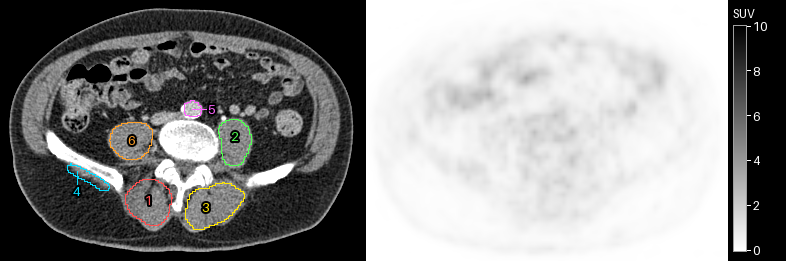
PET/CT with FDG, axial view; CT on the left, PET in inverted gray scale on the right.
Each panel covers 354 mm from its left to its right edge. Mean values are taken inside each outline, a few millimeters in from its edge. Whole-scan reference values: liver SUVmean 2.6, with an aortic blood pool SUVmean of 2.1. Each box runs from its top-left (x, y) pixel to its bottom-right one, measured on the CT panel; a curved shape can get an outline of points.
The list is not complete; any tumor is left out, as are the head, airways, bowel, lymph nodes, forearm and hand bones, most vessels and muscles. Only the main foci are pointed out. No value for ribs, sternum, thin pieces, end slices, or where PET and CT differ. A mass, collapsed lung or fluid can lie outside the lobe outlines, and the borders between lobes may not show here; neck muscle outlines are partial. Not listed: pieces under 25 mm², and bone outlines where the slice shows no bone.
Lower abdomen, at the iliac crests.
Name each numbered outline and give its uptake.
1: right paraspinal muscles, mean SUV 0.7
2: left psoas muscle, mean SUV 0.9
3: left paraspinal muscles, mean SUV 0.8
4: right gluteus medius
5: aorta
6: right psoas muscle, mean SUV 0.9
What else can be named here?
Left iliac bone: (245, 162) to (295, 187); mean SUV 0.6
Right iliac bone: outline (47, 131) (51, 131) (73, 153) (115, 169) (123, 182) (120, 192) (97, 173) (55, 155) (45, 142); mean SUV 0.8
Vertebrae (parts of two levels): (159, 120) to (217, 159) and (155, 159) to (172, 176) and (196, 165) to (212, 184) and outline (172, 168) (181, 183) (186, 183) (196, 171) (203, 179) (203, 185) (195, 184) (184, 189) (180, 210) (173, 207) (178, 186) (162, 178) (165, 171); mean SUV 1.6